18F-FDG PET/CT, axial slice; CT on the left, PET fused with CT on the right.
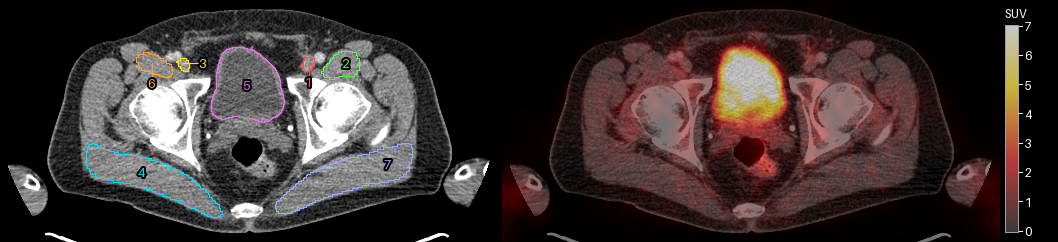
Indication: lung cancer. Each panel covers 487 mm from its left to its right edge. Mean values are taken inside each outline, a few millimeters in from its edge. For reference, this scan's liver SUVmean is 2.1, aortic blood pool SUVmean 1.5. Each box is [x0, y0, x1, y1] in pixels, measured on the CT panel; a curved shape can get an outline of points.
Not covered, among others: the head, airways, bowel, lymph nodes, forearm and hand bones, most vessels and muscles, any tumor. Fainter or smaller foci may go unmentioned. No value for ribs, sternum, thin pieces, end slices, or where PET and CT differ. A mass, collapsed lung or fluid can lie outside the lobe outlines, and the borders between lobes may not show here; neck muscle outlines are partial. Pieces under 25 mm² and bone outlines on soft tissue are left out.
Pelvic level.
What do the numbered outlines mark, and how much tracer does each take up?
1: left external iliac or femoral vein
2: left iliopsoas muscle, mean SUV 0.6
3: right external iliac or femoral vein
4: right gluteus maximus, mean SUV 0.6
5: bladder, peak above the display maximum of SUV 7
6: right iliopsoas muscle, mean SUV 0.8
7: left gluteus maximus, mean SUV 0.5
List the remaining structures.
Left femoral artery: [315, 52, 325, 62]
Right external iliac or femoral artery: [166, 52, 180, 60]
Right gluteus medius: [79, 87, 117, 146]; mean SUV 0.7
Right gluteus minimus: [110, 111, 134, 137]
Left pelvic bone around the acetabulum: outline 289,77 323,81 325,90 312,100 312,119 318,126 320,123 346,134 342,143 303,163 306,123 300,101 287,85; mean SUV 1.0
Right pelvic bone around the acetabulum: outline 189,78 209,78 208,88 197,101 191,124 195,167 177,154 150,142 156,134 172,131 186,116 186,106 170,89 176,81; mean SUV 1.0
Coccyx or lowest sacrum: [232, 203, 260, 217]; mean SUV 0.7
Left femur: [316, 83, 370, 133] and [372, 125, 387, 144]; mean SUV 0.6
Right femur: [129, 85, 181, 136]; mean SUV 0.5